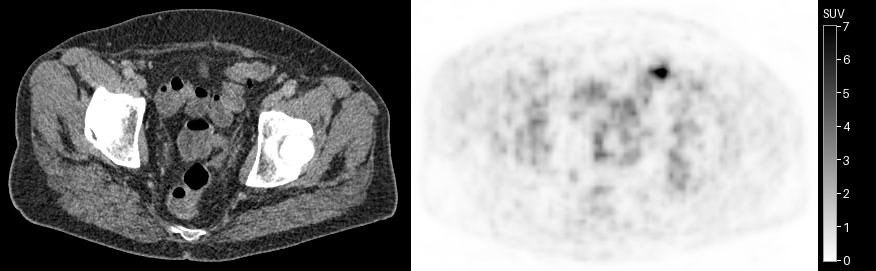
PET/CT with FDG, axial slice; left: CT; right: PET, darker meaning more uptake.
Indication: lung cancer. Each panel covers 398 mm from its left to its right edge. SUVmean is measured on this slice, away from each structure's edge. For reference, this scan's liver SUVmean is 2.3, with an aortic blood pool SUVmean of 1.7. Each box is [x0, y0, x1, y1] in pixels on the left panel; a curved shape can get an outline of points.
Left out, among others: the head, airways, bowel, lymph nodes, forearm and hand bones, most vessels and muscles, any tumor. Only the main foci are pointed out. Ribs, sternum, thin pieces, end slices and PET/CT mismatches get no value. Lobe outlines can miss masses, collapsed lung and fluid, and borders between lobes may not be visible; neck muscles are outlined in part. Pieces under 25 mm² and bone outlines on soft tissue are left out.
Pelvis.
Left iliac or femoral artery at [282, 83, 295, 97]. The right iliac or femoral artery is at [122, 67, 133, 77]. Left iliac or femoral vein: [262, 92, 281, 108]. Right iliac or femoral vein at [133, 75, 146, 88]. The left gluteus maximus is at [222, 181, 364, 242], SUVmean 0.5. Right gluteus maximus, [41, 152, 157, 240], SUVmean 0.5. Left gluteus medius, [321, 121, 369, 188], SUVmean 0.5. Right gluteus medius, [31, 83, 66, 154], SUVmean 0.8. Left gluteus minimus, outline 342,115 349,117 349,125 340,149 318,179 305,179 322,156 333,127, SUVmean 0.7. Right gluteus minimus outline 67,90 80,113 84,137 96,152 77,148 71,139 62,116: SUVmean 0.9. Left iliopsoas [278, 86, 336, 116]: SUVmean 0.9. The right iliopsoas is at [77, 57, 133, 92], SUVmean 1.0. Left hip bone [246, 111, 313, 187]: SUVmean 1.5. The right hip bone is at [85, 88, 144, 167], SUVmean 1.6. Sacrum: [171, 226, 204, 240]. Left femur: [280, 134, 315, 167].
There is also increased uptake at [239, 66, 257, 79] (peak above SUV 7, the top of the scale), outside the named organs.